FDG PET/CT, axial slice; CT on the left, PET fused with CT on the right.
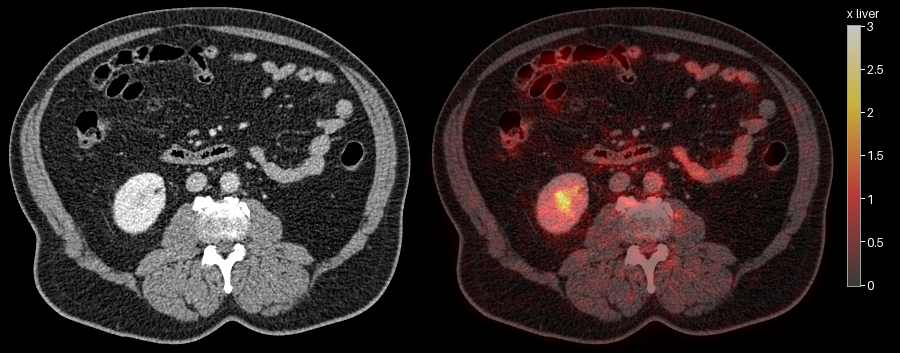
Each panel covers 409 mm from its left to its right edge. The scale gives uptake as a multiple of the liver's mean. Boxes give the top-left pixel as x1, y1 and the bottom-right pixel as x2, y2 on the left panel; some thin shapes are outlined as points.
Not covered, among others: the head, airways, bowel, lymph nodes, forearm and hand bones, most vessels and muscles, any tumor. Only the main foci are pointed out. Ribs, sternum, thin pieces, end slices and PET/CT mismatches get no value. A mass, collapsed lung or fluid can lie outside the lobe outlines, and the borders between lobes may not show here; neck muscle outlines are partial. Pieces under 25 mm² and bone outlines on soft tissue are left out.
Abdominal level.
[{"structure": "right kidney", "location": "x1=115 y1=172 x2=165 y2=231", "uptake": "mean uptake 1.1 times the liver's"}, {"structure": "aorta", "location": "x1=220 y1=172 x2=239 y2=191", "uptake": "mean uptake 0.7 times the liver's"}, {"structure": "inferior vena cava", "location": "x1=186 y1=172 x2=206 y2=191", "uptake": "mean uptake 0.5 times the liver's"}, {"structure": "left deep back muscles", "location": "x1=233 y1=257 x2=303 y2=310", "uptake": "mean uptake 0.3 times the liver's"}, {"structure": "right deep back muscles", "location": "x1=147 y1=264 x2=220 y2=314", "uptake": "mean uptake 0.3 times the liver's"}, {"structure": "left psoas", "location": "x1=249 y1=201 x2=280 y2=245", "uptake": "mean uptake 0.4 times the liver's"}, {"structure": "right psoas", "location": "x1=163 y1=206 x2=194 y2=254", "uptake": "mean uptake 0.4 times the liver's"}, {"structure": "vertebrae (parts of two levels)", "location": "x1=205 y1=200 x2=243 y2=217 and x1=235 y1=244 x2=245 y2=253 and x1=203 y1=246 x2=212 y2=263 and outline 212,251 224,261 235,251 242,255 242,259 235,260 229,269 231,286 229,291 224,288 226,281 220,266 215,262 207,263"}]
On PET there is increased uptake at x1=134 y1=193 x2=144 y2=207, in or next to the right kidney (peak uptake 2.6 times the liver's mean).